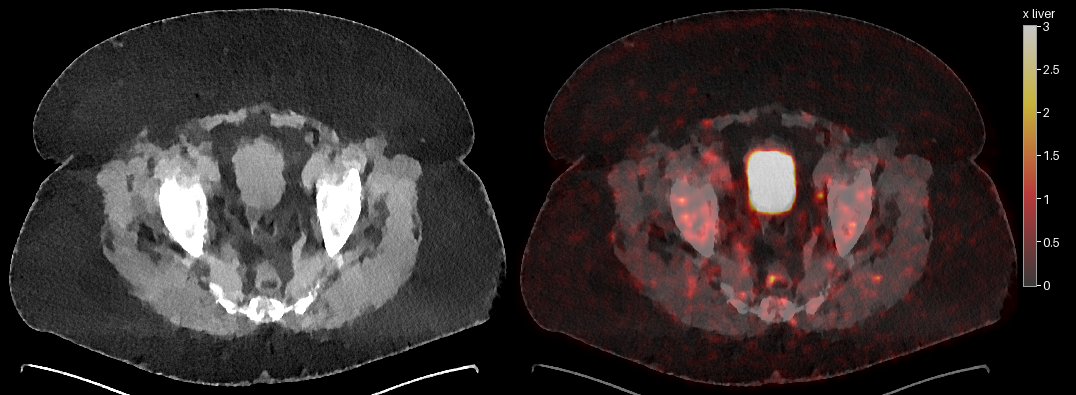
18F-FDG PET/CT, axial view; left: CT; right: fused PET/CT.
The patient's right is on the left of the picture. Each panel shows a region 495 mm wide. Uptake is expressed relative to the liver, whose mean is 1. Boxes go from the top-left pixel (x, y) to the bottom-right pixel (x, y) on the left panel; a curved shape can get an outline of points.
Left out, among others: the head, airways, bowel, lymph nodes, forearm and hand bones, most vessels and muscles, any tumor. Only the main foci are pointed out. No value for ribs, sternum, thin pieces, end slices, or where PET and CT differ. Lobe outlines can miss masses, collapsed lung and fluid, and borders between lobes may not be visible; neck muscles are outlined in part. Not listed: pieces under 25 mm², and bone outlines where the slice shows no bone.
Pelvic level.
Urinary bladder, (233, 140) to (284, 208), peak above 3 times the liver's mean, the top of the scale. The left external iliac or femoral artery is at (312, 148) to (328, 169). Right external iliac or femoral artery at (189, 147) to (200, 158). Left iliac or femoral vein, (303, 159) to (318, 187), mean uptake 0.2 times the liver's. Right external iliac or femoral vein, (198, 156) to (220, 181), mean uptake 0.7 times the liver's. The left gluteus maximus is at (306, 250) to (414, 326), mean uptake 0.2 times the liver's. Right gluteus maximus (116, 254) to (228, 332): mean uptake 0.2 times the liver's. The left gluteus medius is at (349, 174) to (412, 258), mean uptake 0.2 times the liver's. The right gluteus medius is at (104, 174) to (149, 260) and (164, 253) to (171, 258), mean uptake 0.2 times the liver's. Left gluteus minimus, (358, 170) to (383, 233), mean uptake 0.1 times the liver's. Right gluteus minimus (139, 185) to (169, 238): mean uptake 0.2 times the liver's. The left iliopsoas is at (323, 145) to (372, 181), mean uptake 0.2 times the liver's. Right iliopsoas, (158, 151) to (202, 186), mean uptake 0.2 times the liver's. The left ilium and acetabulum are at (316, 169) to (361, 254), mean uptake 0.4 times the liver's. Right ilium and acetabulum, (158, 181) to (206, 257), mean uptake 0.5 times the liver's. The sacrum is at (222, 298) to (310, 320), mean uptake 0.4 times the liver's.